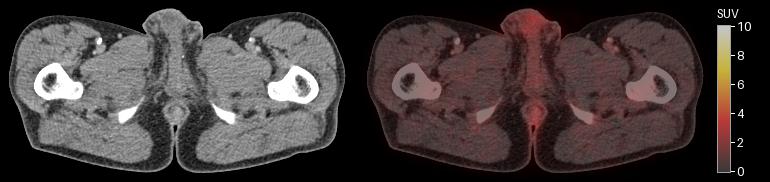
18F-FDG PET/CT, axial slice; left: CT; right: fused PET/CT.
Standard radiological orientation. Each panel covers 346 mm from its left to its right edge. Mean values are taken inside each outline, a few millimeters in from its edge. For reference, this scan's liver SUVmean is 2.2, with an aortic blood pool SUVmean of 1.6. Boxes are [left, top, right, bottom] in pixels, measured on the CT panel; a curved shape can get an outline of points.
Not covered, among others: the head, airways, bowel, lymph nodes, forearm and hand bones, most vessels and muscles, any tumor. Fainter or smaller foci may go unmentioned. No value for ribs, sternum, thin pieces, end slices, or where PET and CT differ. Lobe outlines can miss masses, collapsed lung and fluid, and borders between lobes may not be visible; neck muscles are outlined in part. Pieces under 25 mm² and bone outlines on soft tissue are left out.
Pelvic level.
Left gluteus maximus, [200, 112, 318, 160], SUVmean 0.6. Right gluteus maximus, [42, 112, 150, 159], SUVmean 0.6. Left ischium: [214, 105, 234, 124]. The right ischium is at [118, 108, 134, 121]. Left femur, [268, 66, 318, 103], SUVmean 0.7. Right femur [34, 63, 82, 99]: SUVmean 0.6.